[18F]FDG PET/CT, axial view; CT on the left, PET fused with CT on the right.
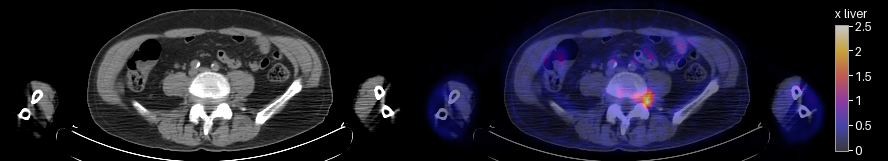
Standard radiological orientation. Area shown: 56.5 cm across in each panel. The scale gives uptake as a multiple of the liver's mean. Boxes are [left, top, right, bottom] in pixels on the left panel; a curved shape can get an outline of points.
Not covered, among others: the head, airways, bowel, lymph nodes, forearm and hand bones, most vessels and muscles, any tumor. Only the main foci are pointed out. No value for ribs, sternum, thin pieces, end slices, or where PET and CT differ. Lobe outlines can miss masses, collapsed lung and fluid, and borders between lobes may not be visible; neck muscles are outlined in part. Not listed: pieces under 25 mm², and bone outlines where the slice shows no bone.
Lower abdomen, at the iliac crests.
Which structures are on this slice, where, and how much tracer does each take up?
Outlined structures:
- Left common iliac artery: [211, 63, 219, 70]
- Right common iliac artery: [190, 60, 199, 68]
- Left common iliac vein: [198, 67, 208, 71]
- Right common iliac vein: [188, 68, 196, 76]
- Left deep back muscles: [212, 116, 256, 144]; mean uptake 0.3 times the liver's
- Right deep back muscles: [159, 113, 201, 144]; mean uptake 0.3 times the liver's
- Left psoas: [228, 71, 252, 98]; mean uptake 0.3 times the liver's
- Right psoas: [165, 73, 188, 96]; mean uptake 0.3 times the liver's
- Left ilium: outline 296,80 299,80 299,91 289,97 262,123 257,123 257,115 278,100
- Right ilium: [134, 102, 146, 112]
- Vertebrae (parts of two levels): [190, 72, 229, 97] and [218, 104, 231, 118] and [189, 105, 200, 120] and outline 199,108 207,116 217,109 221,109 227,117 215,116 211,120 207,133 205,133 205,120 200,116 195,117 195,113
Further areas of uptake in the abdomen or pelvis: [228, 96, 232, 103]; peak over 2.5 x liver, where the scale ends.